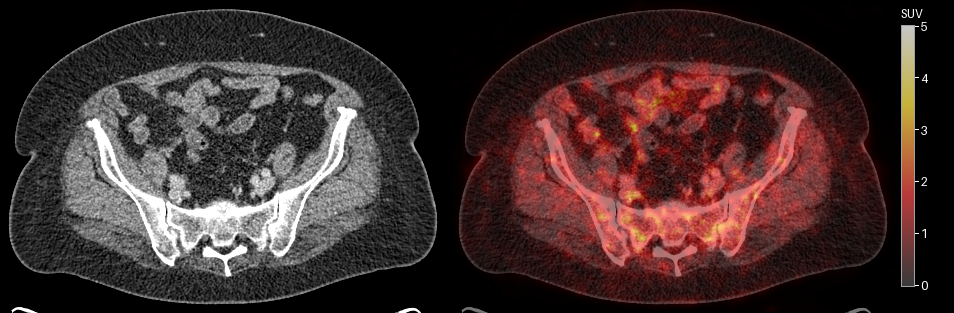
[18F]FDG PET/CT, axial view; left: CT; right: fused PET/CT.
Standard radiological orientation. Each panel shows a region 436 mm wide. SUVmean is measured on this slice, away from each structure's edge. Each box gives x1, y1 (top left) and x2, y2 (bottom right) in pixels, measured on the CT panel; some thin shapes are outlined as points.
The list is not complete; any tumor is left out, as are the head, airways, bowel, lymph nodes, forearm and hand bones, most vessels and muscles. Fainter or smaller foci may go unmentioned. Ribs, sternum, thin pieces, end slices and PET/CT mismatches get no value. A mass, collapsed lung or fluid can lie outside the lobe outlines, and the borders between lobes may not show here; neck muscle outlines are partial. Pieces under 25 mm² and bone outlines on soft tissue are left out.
Pelvis.
[{"structure": "left iliac artery", "location": "x1=262 y1=168 x2=269 y2=176"}, {"structure": "right iliac artery", "location": "x1=170 y1=174 x2=182 y2=184"}, {"structure": "left iliac vein", "location": "x1=256 y1=176 x2=275 y2=193"}, {"structure": "right iliac vein", "location": "x1=173 y1=182 x2=182 y2=192"}, {"structure": "left deep back muscles", "location": "x1=234 y1=254 x2=262 y2=270", "uptake": "SUVmean about 0.7"}, {"structure": "right deep back muscles", "location": "x1=186 y1=254 x2=221 y2=273", "uptake": "SUVmean about 1.2"}, {"structure": "left gluteus maximus", "location": "outline 354,213 366,217 359,227 324,249 293,259 300,240 313,229", "uptake": "SUVmean about 0.7"}, {"structure": "right gluteus maximus", "location": "x1=71 y1=222 x2=152 y2=265", "uptake": "SUVmean about 0.7"}, {"structure": "left gluteus medius", "location": "x1=300 y1=133 x2=376 y2=225", "uptake": "SUVmean about 1.1"}, {"structure": "right gluteus medius", "location": "x1=62 y1=146 x2=144 y2=233", "uptake": "SUVmean about 1.0"}, {"structure": "left gluteus minimus", "location": "x1=347 y1=131 x2=352 y2=147"}, {"structure": "right gluteus minimus", "location": "outline 86,136 92,137 102,167 119,190 103,182 94,172 93,163 83,147", "uptake": "SUVmean about 1.0"}, {"structure": "left iliopsoas", "location": "x1=271 y1=116 x2=338 y2=185", "uptake": "SUVmean about 1.1"}, {"structure": "right iliopsoas", "location": "x1=111 y1=136 x2=165 y2=193", "uptake": "SUVmean about 1.0"}, {"structure": "left ilium", "location": "outline 341,107 355,112 346,127 342,158 306,196 293,243 278,257 270,250 270,227 278,220 280,209 278,196 305,184 323,166 329,157", "uptake": "SUVmean about 1.8"}, {"structure": "right ilium", "location": "outline 92,119 99,122 107,136 122,174 135,187 163,202 163,220 173,233 177,250 171,266 163,263 155,253 145,222 131,196 103,169 97,138 88,124", "uptake": "SUVmean about 1.6"}, {"structure": "sacrum", "location": "x1=166 y1=199 x2=277 y2=272", "uptake": "SUVmean about 1.9"}]